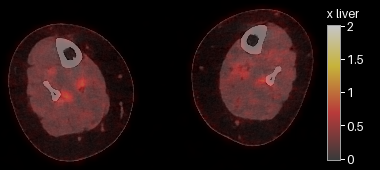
[18F]FDG PET/CT, axial view; fused image.
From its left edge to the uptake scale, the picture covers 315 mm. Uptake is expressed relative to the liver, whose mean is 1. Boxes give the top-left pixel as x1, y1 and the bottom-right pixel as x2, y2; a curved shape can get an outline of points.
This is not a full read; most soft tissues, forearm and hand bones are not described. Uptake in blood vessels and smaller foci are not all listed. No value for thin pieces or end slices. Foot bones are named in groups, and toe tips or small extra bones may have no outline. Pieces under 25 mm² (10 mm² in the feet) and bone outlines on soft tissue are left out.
The slice passes through the lower legs.
The left fibula is at x1=266 y1=67 x2=281 y2=86. The right fibula is at x1=44 y1=80 x2=60 y2=101. Left tibia x1=240 y1=24 x2=267 y2=55: mean uptake 0.1 times the liver's. Right tibia, x1=56 y1=37 x2=81 y2=69, mean uptake 0.1 times the liver's.